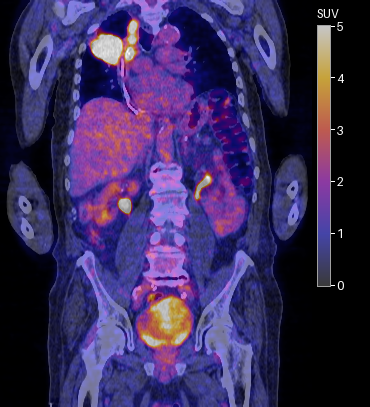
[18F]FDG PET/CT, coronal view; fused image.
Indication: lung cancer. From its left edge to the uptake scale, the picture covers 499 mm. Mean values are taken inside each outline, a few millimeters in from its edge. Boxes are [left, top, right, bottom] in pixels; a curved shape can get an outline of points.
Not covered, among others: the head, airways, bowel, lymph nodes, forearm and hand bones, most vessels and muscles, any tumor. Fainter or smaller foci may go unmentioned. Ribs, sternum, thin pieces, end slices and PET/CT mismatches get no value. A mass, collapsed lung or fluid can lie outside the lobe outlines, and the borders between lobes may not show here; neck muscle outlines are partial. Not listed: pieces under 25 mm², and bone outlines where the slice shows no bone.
The plane lies in the middle of the trunk.
[{"structure": "left adrenal gland", "location": "[182, 143, 192, 155]"}, {"structure": "right adrenal gland", "location": "[134, 159, 142, 170]"}, {"structure": "urinary bladder", "location": "[136, 308, 192, 348]", "uptake": "peak over SUV 5, where the scale ends"}, {"structure": "left kidney", "location": "[213, 188, 217, 190]"}, {"structure": "right kidney", "location": "[94, 180, 120, 226] and [129, 180, 139, 194]", "uptake": "SUVmean about 2.6, above the liver"}, {"structure": "liver", "location": "[68, 98, 138, 196] and [146, 131, 152, 143]", "uptake": "SUVmean about 2.1"}, {"structure": "left lower lobe", "location": "[192, 62, 235, 98]", "uptake": "SUVmean about 0.4, well below the liver"}, {"structure": "right lower lobe", "location": "[117, 98, 121, 100]"}, {"structure": "right middle lobe", "location": "[80, 75, 120, 102]", "uptake": "SUVmean about 0.6, well below the liver"}, {"structure": "left upper lobe", "location": "[169, 8, 229, 91]", "uptake": "SUVmean about 0.6, well below the liver"}, {"structure": "right upper lobe", "location": "[80, 45, 115, 80] and [97, 11, 129, 42]", "uptake": "SUVmean about 0.6, well below the liver"}, {"structure": "pancreas", "location": "[202, 137, 212, 145]"}, {"structure": "stomach", "location": "[177, 98, 208, 134]", "uptake": "SUVmean about 1.7, below the liver"}, {"structure": "myocardium", "location": "[173, 83, 189, 110]", "uptake": "SUVmean about 1.6, below the liver"}, {"structure": "left atrium", "location": "[132, 69, 175, 108]", "uptake": "SUVmean about 1.8, similar to the liver"}, {"structure": "right atrium", "location": "[131, 101, 147, 112]"}, {"structure": "left ventricle", "location": "[173, 88, 178, 102]"}, {"structure": "aorta", "location": "[155, 122, 173, 160] and [159, 26, 179, 44]", "uptake": "SUVmean about 2.0, similar to the liver"}, {"structure": "right iliac artery", "location": "[132, 285, 140, 299]"}, {"structure": "left iliac vein", "location": "[182, 283, 193, 301]"}, {"structure": "right iliac vein", "location": "[135, 279, 148, 307]", "uptake": "SUVmean about 2.1, similar to the liver"}, {"structure": "inferior vena cava", "location": "[136, 113, 153, 160]", "uptake": "SUVmean about 2.3, similar to the liver"}, {"structure": "portal and splenic vein", "location": "[194, 139, 199, 142]"}, {"structure": "pulmonary artery", "location": "[157, 47, 181, 61] and [131, 56, 150, 70]", "uptake": "SUVmean about 1.8, similar to the liver"}, {"structure": "left gluteus medius", "location": "[244, 266, 260, 333]", "uptake": "SUVmean about 0.6"}, {"structure": "right gluteus medius", "location": "[65, 274, 83, 335]", "uptake": "SUVmean about 0.5"}, {"structure": "left gluteus minimus", "location": "[230, 287, 246, 337]", "uptake": "SUVmean about 0.7"}, {"structure": "right gluteus minimus", "location": "[79, 278, 96, 335]", "uptake": "SUVmean about 0.6"}, {"structure": "left iliopsoas", "location": "[188, 191, 234, 303]", "uptake": "SUVmean about 0.8"}, {"structure": "right iliopsoas", "location": "[94, 195, 147, 305]", "uptake": "SUVmean about 0.8"}, {"structure": "left ilium and acetabulum", "location": "outline 239,249 242,249 253,263 246,266 229,298 227,312 231,327 229,329 216,327 208,333 204,331 201,334 201,346 199,350 195,350 197,323 202,316 202,311 232,277 235,271 235,257", "uptake": "SUVmean about 0.8"}, {"structure": "left inferior pubic (ischiopubic) ramus", "location": "[175, 362, 184, 374]", "uptake": "SUVmean about 1.0"}, {"structure": "right ilium and acetabulum", "location": "outline 87,249 93,255 95,273 103,288 109,294 109,297 126,311 132,334 132,350 129,350 127,346 126,335 122,335 116,329 98,329 96,325 98,320 96,293 82,266 76,265 77,259", "uptake": "SUVmean about 0.9"}, {"structure": "right inferior pubic (ischiopubic) ramus", "location": "[143, 362, 153, 374]", "uptake": "SUVmean about 0.8"}, {"structure": "sacrum", "location": "[152, 279, 179, 286]"}, {"structure": "left femur", "location": "[205, 326, 251, 406]", "uptake": "SUVmean about 0.6"}, {"structure": "right femur", "location": "[77, 326, 124, 406]", "uptake": "SUVmean about 0.6"}, {"structure": "left humerus", "location": "[254, 24, 274, 68]", "uptake": "SUVmean about 0.8"}, {"structure": "right humerus", "location": "[29, 34, 51, 89] and [54, 0, 64, 18]", "uptake": "SUVmean about 0.7"}, {"structure": "left scapula", "location": "[210, 0, 242, 14]", "uptake": "SUVmean about 0.6"}, {"structure": "right scapula", "location": "[62, 0, 93, 25]", "uptake": "SUVmean about 1.0"}, {"structure": "vertebrae (parts of 7 levels)", "location": "[129, 0, 168, 14] and [144, 15, 161, 27] and [151, 169, 184, 192] and [152, 193, 187, 213] and [151, 214, 184, 226] and [150, 233, 159, 243] and [174, 234, 184, 245] and [154, 246, 177, 250] and [144, 253, 183, 277]", "uptake": "SUVmean about 1.6"}, {"structure": "right ribs", "location": "[116, 0, 128, 7] and [87, 24, 97, 33] and [79, 43, 84, 53] and [76, 60, 81, 68] and [75, 75, 79, 83] and [73, 90, 78, 100] and [74, 107, 79, 119] and [68, 131, 72, 143] and [65, 156, 68, 164] and [65, 178, 68, 188] and [71, 208, 74, 211]"}, {"structure": "left ribs", "location": "[163, 9, 167, 16] and [202, 15, 212, 22] and [218, 32, 225, 40] and [228, 49, 234, 57] and [232, 62, 236, 70] and [236, 77, 241, 87] and [238, 94, 243, 106] and [243, 114, 248, 127] and [249, 139, 254, 151] and [254, 167, 258, 177] and [252, 193, 255, 202]"}]
Increased uptake in or close to the urinary bladder lies at [142, 334, 165, 346], [151, 296, 183, 333] and [171, 330, 187, 344]; brightest of these: peak over SUV 5, where the scale ends. Increased uptake in or close to the right kidney lies at [118, 199, 130, 213]; peak over SUV 5, where the scale ends.
An area of increased uptake lies in the chest, right of the midline, next to the right upper lobe, covering [90, 19, 137, 65]; peak over SUV 5, where the scale ends.
There is increased uptake at [195, 174, 210, 198] (peak over SUV 5, where the scale ends).